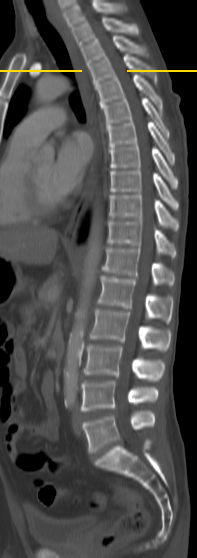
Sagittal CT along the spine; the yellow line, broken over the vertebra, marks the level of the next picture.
Level: T4.
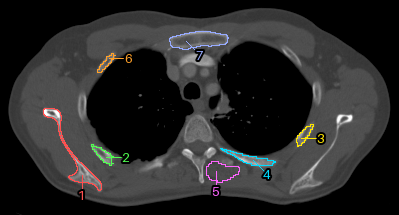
CT, axial slice, bone window.
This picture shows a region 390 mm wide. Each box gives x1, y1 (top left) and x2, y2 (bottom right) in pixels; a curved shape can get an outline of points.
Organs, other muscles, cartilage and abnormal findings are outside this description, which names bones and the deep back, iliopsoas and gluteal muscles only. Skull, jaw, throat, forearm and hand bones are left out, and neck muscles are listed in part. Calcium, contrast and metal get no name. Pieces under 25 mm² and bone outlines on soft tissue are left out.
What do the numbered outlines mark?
1: right scapula
2: right 4th rib
3: left 4th rib
4: left 5th rib
5: left deep back muscles
6: right 2nd rib
7: sternum
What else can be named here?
T4 vertebra: x1=183 y1=115 x2=212 y2=142 and x1=182 y1=150 x2=215 y2=182
Part of T5: x1=222 y1=158 x2=232 y2=163 and x1=205 y1=147 x2=215 y2=154
Left 2nd rib: x1=282 y1=46 x2=301 y2=65
Left 3rd rib: x1=313 y1=83 x2=319 y2=105
Right 3rd rib: x1=79 y1=93 x2=85 y2=120
Right 5th rib: x1=145 y1=159 x2=162 y2=168
Left scapula: outline 341,113 350,114 352,119 339,127 333,145 315,169 314,175 321,183 290,192 292,183 331,144 336,131 336,116
Right deep back muscles: x1=160 y1=161 x2=195 y2=183